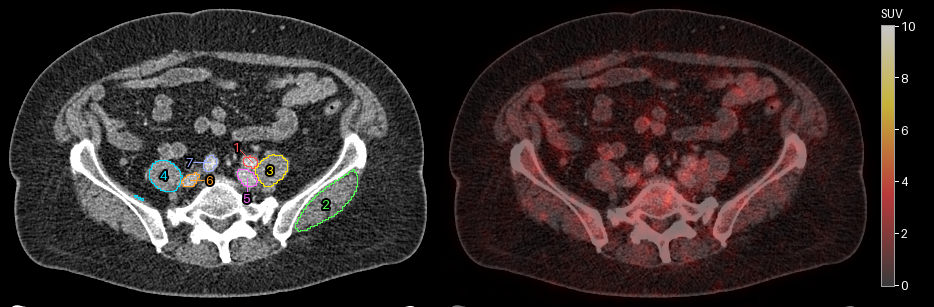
FDG PET/CT, axial slice; CT on the left, PET fused with CT on the right.
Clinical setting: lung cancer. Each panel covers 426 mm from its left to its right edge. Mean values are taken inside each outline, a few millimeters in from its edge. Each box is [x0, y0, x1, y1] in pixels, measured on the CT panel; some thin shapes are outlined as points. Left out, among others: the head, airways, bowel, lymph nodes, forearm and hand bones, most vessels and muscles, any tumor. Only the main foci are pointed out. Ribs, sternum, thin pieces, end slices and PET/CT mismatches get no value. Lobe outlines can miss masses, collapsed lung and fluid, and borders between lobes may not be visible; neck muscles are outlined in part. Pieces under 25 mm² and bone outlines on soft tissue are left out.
Lower abdomen, at the iliac crests.
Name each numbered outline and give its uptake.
1: left iliac artery
2: left gluteus medius, SUVmean 0.9
3: left psoas, SUVmean 1.3
4: right psoas and iliacus, SUVmean 1.2
5: left iliac vein, SUVmean 2.1
6: right iliac vein
7: right iliac artery
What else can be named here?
Left deep back muscles: [232, 237, 274, 262]; SUVmean 0.9
Right deep back muscles: [171, 234, 217, 265]; SUVmean 1.0
Right gluteus medius: [74, 178, 147, 239]; SUVmean 1.0
Left ilium: outline 350,131 360,136 366,148 363,167 351,170 310,197 298,213 284,247 273,235 279,211 285,203 300,196 335,167 344,149 345,136; SUVmean 1.6
Right ilium: outline 83,137 91,140 103,175 127,196 157,211 166,234 166,242 160,251 156,250 141,220 122,199 82,173 73,172 70,151; SUVmean 1.6
Sacrum: [262, 200, 277, 224] and [169, 213, 177, 224]
Vertebra: [176, 183, 271, 222] and outline 201,223 218,234 228,231 236,223 246,232 246,235 229,240 228,262 222,261 221,252 214,242 206,238 196,241 201,233; SUVmean 2.1